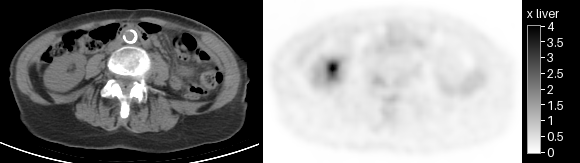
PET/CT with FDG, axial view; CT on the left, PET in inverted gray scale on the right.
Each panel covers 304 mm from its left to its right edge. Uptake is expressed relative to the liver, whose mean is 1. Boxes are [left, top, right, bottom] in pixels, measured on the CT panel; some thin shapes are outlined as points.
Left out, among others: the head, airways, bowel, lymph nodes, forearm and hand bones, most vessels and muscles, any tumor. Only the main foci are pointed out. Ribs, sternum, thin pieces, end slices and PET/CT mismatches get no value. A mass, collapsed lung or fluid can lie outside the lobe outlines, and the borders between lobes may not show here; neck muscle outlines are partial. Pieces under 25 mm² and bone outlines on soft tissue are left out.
Abdominal level.
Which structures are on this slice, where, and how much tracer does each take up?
Structures:
Right kidney: [44, 54, 84, 89]; about 1.3 x liver
Aorta: [123, 30, 136, 42]
IVC: [112, 42, 120, 47]
Left paraspinal muscles: [130, 98, 174, 132]; about 0.3 x liver
Right paraspinal muscles: [77, 93, 117, 128]; about 0.4 x liver
Left psoas muscle: [154, 56, 167, 83]; about 0.3 x liver
Right psoas muscle: [85, 53, 103, 76]; about 0.3 x liver
Vertebrae (parts of two levels): [108, 47, 149, 75] and [101, 80, 115, 96] and outline 142,80 147,86 159,92 148,90 144,102 140,101 138,89 134,87 136,82 139,83 and [111, 85, 128, 117] and [130, 88, 137, 97]; about 0.5 x liver
Increased uptake in or close to the right kidney lies at [64, 61, 75, 78]; peak above the display maximum of 4 x liver.